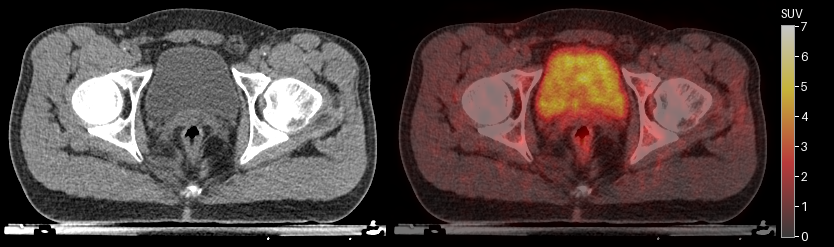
18F-FDG PET/CT, axial slice; CT on the left, PET fused with CT on the right.
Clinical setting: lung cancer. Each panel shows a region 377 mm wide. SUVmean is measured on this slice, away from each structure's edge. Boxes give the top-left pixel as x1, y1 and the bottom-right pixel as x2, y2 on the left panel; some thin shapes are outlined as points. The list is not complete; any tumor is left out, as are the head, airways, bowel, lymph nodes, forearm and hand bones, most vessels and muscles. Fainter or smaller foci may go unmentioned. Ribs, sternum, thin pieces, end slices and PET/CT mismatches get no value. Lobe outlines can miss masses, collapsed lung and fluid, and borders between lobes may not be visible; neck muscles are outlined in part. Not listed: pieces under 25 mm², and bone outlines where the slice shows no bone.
The slice passes through the pelvis.
Urinary bladder, x1=145 y1=47 x2=238 y2=116, peak SUV 5.5 in this picture. The left external iliac or femoral artery is at x1=260 y1=45 x2=269 y2=55. Right external iliac or femoral artery at x1=120 y1=40 x2=129 y2=50. The left external iliac or femoral vein is at x1=247 y1=49 x2=260 y2=65. Right external iliac or femoral vein: x1=129 y1=48 x2=140 y2=61. The left gluteus maximus is at x1=212 y1=136 x2=362 y2=202, SUVmean about 0.6. The right gluteus maximus is at outline 27,119 53,148 69,156 85,157 142,174 168,191 168,201 86,195 47,184 33,172 24,153, SUVmean about 0.7. Left gluteus medius x1=321 y1=125 x2=350 y2=151: SUVmean about 0.8. The right gluteus medius is at x1=27 y1=56 x2=63 y2=144, SUVmean about 0.8. Left gluteus minimus at x1=312 y1=111 x2=333 y2=136. The right gluteus minimus is at outline 58,82 63,101 83,135 66,127 55,110 50,91, SUVmean about 1.0. Left iliopsoas x1=267 y1=43 x2=305 y2=71: SUVmean about 0.8. Right iliopsoas x1=81 y1=34 x2=125 y2=67: SUVmean about 0.8. The left hip bone around the acetabulum is at outline 231,68 248,75 263,73 270,79 255,101 255,110 262,121 284,128 287,136 287,140 261,150 246,163 241,163 241,157 250,141 250,110 247,95, SUVmean about 1.5. Right hip bone around the acetabulum x1=89 y1=70 x2=152 y2=161: SUVmean about 1.1. The coccyx or lowest sacrum is at x1=184 y1=185 x2=200 y2=195. Left femur, x1=263 y1=78 x2=322 y2=132, SUVmean about 0.8. Right femur x1=71 y1=75 x2=122 y2=124: SUVmean about 0.7.
On PET there is increased uptake at x1=151 y1=97 x2=175 y2=112, x1=156 y1=55 x2=232 y2=106 and x1=183 y1=100 x2=187 y2=107, in or next to the urinary bladder (brightest of these: peak SUV 5.5 in this picture).